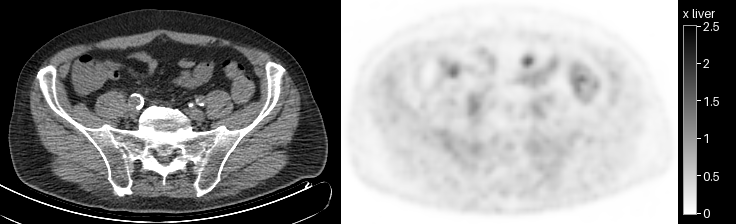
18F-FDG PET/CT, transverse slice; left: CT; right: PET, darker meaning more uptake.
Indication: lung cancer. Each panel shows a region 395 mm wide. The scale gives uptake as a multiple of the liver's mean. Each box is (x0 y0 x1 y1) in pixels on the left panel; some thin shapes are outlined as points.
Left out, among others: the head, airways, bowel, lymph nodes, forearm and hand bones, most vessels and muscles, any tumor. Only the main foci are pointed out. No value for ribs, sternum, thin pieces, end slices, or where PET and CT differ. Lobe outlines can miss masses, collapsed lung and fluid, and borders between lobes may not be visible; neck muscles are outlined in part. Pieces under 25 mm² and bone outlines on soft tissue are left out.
The slice passes through the pelvis.
[{"structure": "left iliac artery", "location": "(195 96 204 105)"}, {"structure": "right iliac artery", "location": "(129 93 142 106)"}, {"structure": "left iliac vein", "location": "(184 108 203 121)"}, {"structure": "right iliac vein", "location": "(128 104 137 116)"}, {"structure": "left deep back muscles", "location": "(168 173 192 196)", "uptake": "mean uptake 0.4 times the liver's"}, {"structure": "right deep back muscles", "location": "(134 173 159 195)", "uptake": "mean uptake 0.3 times the liver's"}, {"structure": "left gluteus maximus", "location": "(221 154 283 194)", "uptake": "mean uptake 0.3 times the liver's"}, {"structure": "right gluteus maximus", "location": "(52 160 106 194)", "uptake": "mean uptake 0.3 times the liver's"}, {"structure": "left gluteus medius", "location": "outline 288,87 296,93 298,108 294,127 287,139 243,166 228,170 227,162 236,150 280,112", "uptake": "mean uptake 0.3 times the liver's"}, {"structure": "right gluteus medius", "location": "outline 33,98 41,103 57,123 98,154 101,160 99,168 88,168 65,159 43,143 32,116", "uptake": "mean uptake 0.3 times the liver's"}, {"structure": "right gluteus minimus", "location": "(49 111 58 118)"}, {"structure": "left iliopsoas", "location": "(205 83 268 127)", "uptake": "mean uptake 0.3 times the liver's"}, {"structure": "right iliopsoas", "location": "(57 88 126 126)", "uptake": "mean uptake 0.4 times the liver's"}, {"structure": "left ilium", "location": "outline 269,62 284,70 274,106 239,140 227,156 215,185 197,196 195,182 202,160 220,135 220,127 230,131 242,129 264,108 269,98 266,70", "uptake": "mean uptake 0.5 times the liver's"}, {"structure": "right ilium", "location": "outline 48,66 55,70 55,96 62,109 88,128 108,126 110,137 125,156 131,193 119,195 115,192 108,179 108,168 98,149 47,102 37,74", "uptake": "mean uptake 0.5 times the liver's"}, {"structure": "sacrum", "location": "(108 126 220 183)", "uptake": "mean uptake 0.6 times the liver's"}, {"structure": "vertebra", "location": "(139 107 186 127)"}]